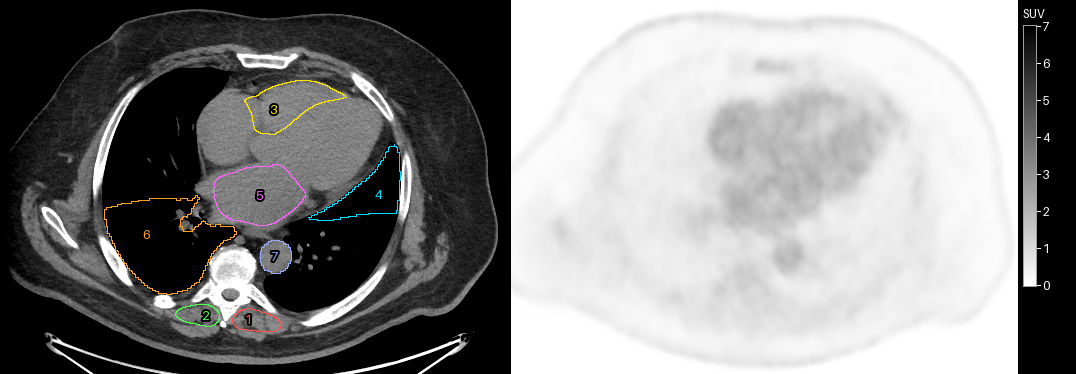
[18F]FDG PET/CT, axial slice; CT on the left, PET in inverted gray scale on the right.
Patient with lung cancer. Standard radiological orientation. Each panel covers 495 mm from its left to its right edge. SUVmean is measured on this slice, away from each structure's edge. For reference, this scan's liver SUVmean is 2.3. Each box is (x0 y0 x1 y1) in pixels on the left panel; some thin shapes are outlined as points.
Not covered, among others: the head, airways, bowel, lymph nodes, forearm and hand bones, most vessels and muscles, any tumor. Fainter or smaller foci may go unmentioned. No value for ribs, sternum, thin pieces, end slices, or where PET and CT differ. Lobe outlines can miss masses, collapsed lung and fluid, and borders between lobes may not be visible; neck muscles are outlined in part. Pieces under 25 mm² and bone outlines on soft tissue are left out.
The slice passes through the chest.
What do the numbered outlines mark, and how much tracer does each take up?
1: left deep back muscles, SUVmean 0.8
2: right deep back muscles, SUVmean 0.8
3: right ventricle, SUVmean 1.6, below the liver
4: left upper lobe, SUVmean 0.5, well below the liver
5: left atrium, SUVmean 1.9, below the liver
6: right lower lobe, SUVmean 0.6, well below the liver
7: aorta, SUVmean 1.7, below the liver
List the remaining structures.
Left lower lobe: (264 214 396 311); SUVmean 0.6, well below the liver
Right middle lobe: (103 69 227 208); SUVmean 0.5, well below the liver
Myocardium: outline 344,98 361,101 377,111 381,119 379,136 365,164 343,191 332,196 309,197 307,193 333,180 351,164 370,135 372,118 356,108 340,108 326,113 294,140 277,140 275,135 314,106; SUVmean 1.4, below the liver
Right atrium: (197 93 253 165); SUVmean 1.9, below the liver
Left ventricle: (268 109 371 192); SUVmean 1.8, below the liver
Right scapula: outline 43,207 49,208 57,215 76,246 71,245 46,220 42,211; SUVmean 0.7
Sternum: (238 54 289 68)
Vertebrae (parts of two levels): outline 249,259 252,260 253,271 243,285 248,301 226,306 212,299 220,286 225,286 219,291 219,295 227,302 233,302 241,295 241,291 232,284 236,274 244,271 and (211 299 238 319)
Right ribs: outline 134,89 111,137 102,180 94,197 94,169 101,141 115,112 and outline 102,240 124,265 131,285 125,283 112,269 105,256 and (193 281 213 300) and (156 296 174 307)
Left ribs: outline 363,80 382,97 391,112 393,118 391,122 358,86 and (398 157 410 222) and outline 380,272 371,290 344,313 316,325 301,323 351,297 and (248 285 275 312)